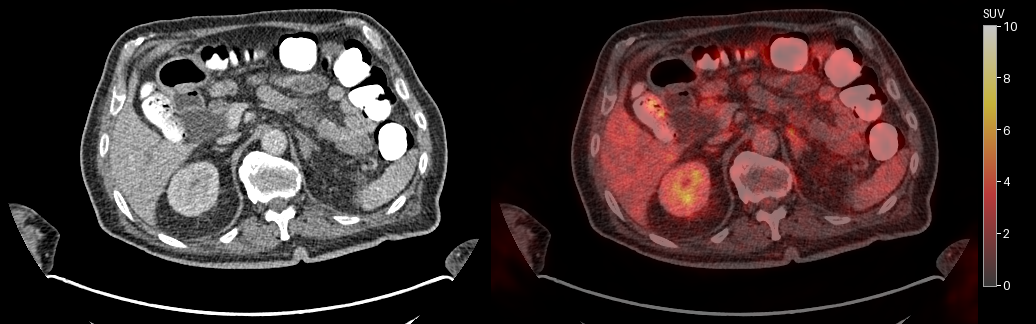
PET/CT with FDG, axial view; left: CT; right: fused PET/CT.
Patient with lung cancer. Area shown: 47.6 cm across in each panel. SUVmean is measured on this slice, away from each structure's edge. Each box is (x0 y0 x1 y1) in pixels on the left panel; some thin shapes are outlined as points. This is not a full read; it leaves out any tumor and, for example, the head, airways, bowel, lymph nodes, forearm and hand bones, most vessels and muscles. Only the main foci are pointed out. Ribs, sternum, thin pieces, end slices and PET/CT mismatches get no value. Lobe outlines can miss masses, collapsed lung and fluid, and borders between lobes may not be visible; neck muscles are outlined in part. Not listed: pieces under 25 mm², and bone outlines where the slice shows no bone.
Abdominal level.
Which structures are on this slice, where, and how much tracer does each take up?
Outlined structures:
- Left adrenal gland: (295 129 318 158); SUVmean 3.4
- Right adrenal gland: (213 146 225 151)
- Right kidney: (167 162 218 216); SUVmean 4.2
- Liver: (110 72 194 224) and (141 43 171 62); SUVmean 2.9
- Pancreas: (209 99 231 121); SUVmean 2.8
- Spleen: (356 154 415 208); SUVmean 2.5
- Stomach: (156 57 208 98); SUVmean 0.5; within 1 cm of its outline or inside it: peak SUV 5.0 in this picture
- Aorta: (261 129 286 153); SUVmean 2.0
- Inferior vena cava: (216 132 238 144)
- Portal and splenic vein: (227 103 246 127); SUVmean 1.9
- Left deep back muscles: (290 211 339 238); SUVmean 1.0
- Right deep back muscles: (232 222 277 250); SUVmean 1.0
- Vertebrae (parts of two levels): (243 152 295 171) and outline 242,166 248,169 246,174 248,184 259,196 268,197 276,192 281,194 291,192 292,195 276,195 266,201 259,201 258,199 252,201 247,193 246,183 241,178 and (266 209 294 239)
- Right ribs: (112 91 125 111) and (101 134 108 155) and (113 189 131 218) and (219 229 235 242) and (158 234 183 245)
- Left ribs: (395 79 408 98) and (415 112 425 127) and (420 152 426 171) and (389 196 405 212) and (335 217 359 222)
On PET there is increased uptake at (179 169 211 206), in or next to the right kidney (peak SUV 6.6 in this picture).
Further areas of uptake in the abdomen or pelvis: (166 110 173 117) and (156 100 165 109); highest among them: peak SUV 5.5 in this picture.